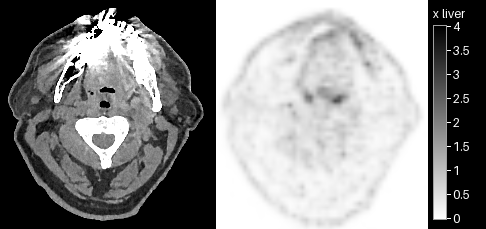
18F-FDG PET/CT, transverse slice; CT on the left, PET in inverted gray scale on the right.
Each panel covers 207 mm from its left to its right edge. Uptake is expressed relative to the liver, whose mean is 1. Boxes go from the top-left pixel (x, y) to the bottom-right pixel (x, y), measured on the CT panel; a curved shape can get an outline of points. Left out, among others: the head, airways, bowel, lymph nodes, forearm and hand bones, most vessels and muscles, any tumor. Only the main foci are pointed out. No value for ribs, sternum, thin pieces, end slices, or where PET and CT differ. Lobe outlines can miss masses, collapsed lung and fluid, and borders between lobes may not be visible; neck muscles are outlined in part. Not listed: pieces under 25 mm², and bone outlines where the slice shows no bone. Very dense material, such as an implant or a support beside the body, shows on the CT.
Level of the upper cervical spine.
[{"structure": "cervical vertebra", "location": "(76, 117) to (127, 168)", "uptake": "about 0.6 x liver"}]
Focal uptake at the level of the upper neck, left of the midline, in front of the spine, at (102, 87) to (130, 104): up to 2.8 x liver. A focus of increased uptake lies at the level of the upper neck, near the midline, in front of the spine, at (88, 91) to (97, 102); up to 2.2 x liver. There is a focus of increased uptake at the level of the upper neck, over 4 cm in front of the spine, left of the midline (up to 2.0 x liver), at (134, 31) to (146, 49).